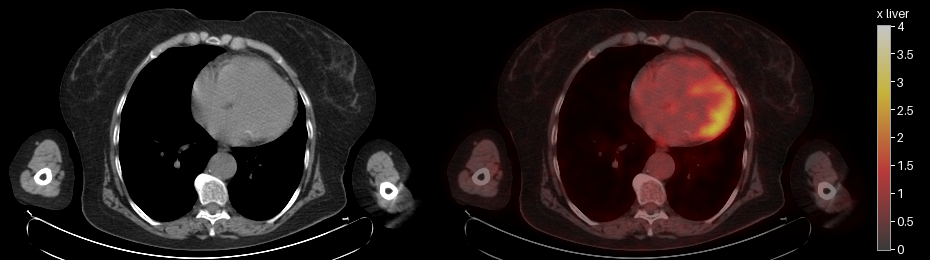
18F-FDG PET/CT, axial view; CT on the left, PET fused with CT on the right.
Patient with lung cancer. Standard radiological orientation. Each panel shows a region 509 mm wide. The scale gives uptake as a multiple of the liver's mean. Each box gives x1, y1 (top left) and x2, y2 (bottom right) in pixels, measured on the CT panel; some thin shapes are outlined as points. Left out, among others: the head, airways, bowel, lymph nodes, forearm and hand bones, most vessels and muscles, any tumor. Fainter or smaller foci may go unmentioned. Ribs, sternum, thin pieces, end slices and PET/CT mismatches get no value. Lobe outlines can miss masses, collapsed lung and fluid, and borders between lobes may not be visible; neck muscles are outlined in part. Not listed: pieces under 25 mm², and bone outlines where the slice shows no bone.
The slice passes through the chest.
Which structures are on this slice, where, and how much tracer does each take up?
Anatomy and uptake:
Lower lobe of the left lung: x1=229 y1=136 x2=306 y2=219; about 0.3 x liver
Lower lobe of the right lung: x1=120 y1=111 x2=212 y2=220; about 0.2 x liver
Middle lobe of the right lung: x1=122 y1=45 x2=222 y2=120; about 0.1 x liver
Upper lobe of the left lung: x1=289 y1=109 x2=307 y2=138
Heart muscle: outline 267,81 282,82 290,89 294,101 293,114 288,126 278,136 255,141 251,135 271,131 281,122 287,105 285,94 279,89 271,89 255,97 236,95 244,89; about 1.7 x liver
Left atrium: x1=208 y1=109 x2=250 y2=143; about 0.8 x liver
Right atrium: x1=191 y1=69 x2=229 y2=121; about 0.9 x liver
Left ventricle: x1=234 y1=90 x2=286 y2=134; about 1.2 x liver
Right ventricle: x1=216 y1=57 x2=280 y2=95; about 0.9 x liver
Aorta: x1=208 y1=153 x2=237 y2=178; about 0.8 x liver
Left paraspinal muscles: x1=216 y1=221 x2=253 y2=233; about 0.4 x liver
Right paraspinal muscles: x1=171 y1=220 x2=208 y2=235; about 0.4 x liver
Left humerus: x1=380 y1=182 x2=396 y2=199; about 0.2 x liver
Right humerus: x1=35 y1=168 x2=51 y2=184; about 0.2 x liver
Sternum: x1=207 y1=37 x2=221 y2=43
Vertebra: x1=197 y1=176 x2=226 y2=205 and x1=197 y1=212 x2=229 y2=222; about 0.7 x liver
Right ribs: x1=117 y1=95 x2=125 y2=113 and x1=113 y1=126 x2=118 y2=144 and x1=116 y1=158 x2=121 y2=180 and x1=130 y1=203 x2=159 y2=225
Left ribs: x1=300 y1=91 x2=308 y2=106 and x1=307 y1=121 x2=312 y2=138 and x1=304 y1=151 x2=308 y2=167 and x1=268 y1=189 x2=299 y2=222